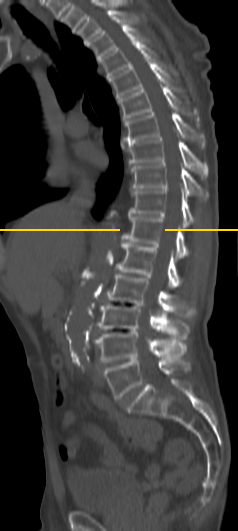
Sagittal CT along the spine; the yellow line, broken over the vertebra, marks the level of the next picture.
Level: T12.
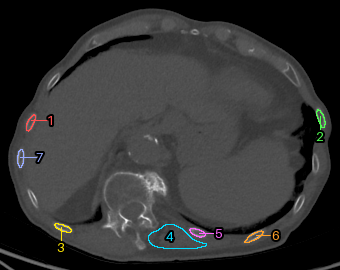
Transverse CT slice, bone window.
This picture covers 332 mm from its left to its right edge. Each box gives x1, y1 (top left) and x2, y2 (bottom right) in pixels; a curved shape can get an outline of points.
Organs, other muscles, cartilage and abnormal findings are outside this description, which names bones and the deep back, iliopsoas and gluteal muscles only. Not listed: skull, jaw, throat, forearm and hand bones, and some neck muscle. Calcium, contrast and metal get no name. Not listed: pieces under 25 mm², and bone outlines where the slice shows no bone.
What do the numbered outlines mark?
1: right rib
2: left rib
3: right rib
4: left deep back muscles
5: left rib
6: left rib
7: right rib
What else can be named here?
Part of T11: x1=135 y1=232 x2=144 y2=249 and x1=139 y1=221 x2=151 y2=229
T12 vertebra: x1=103 y1=172 x2=165 y2=237
Right deep back muscles: x1=80 y1=231 x2=134 y2=252
Right ribs: x1=86 y1=42 x2=97 y2=49 and x1=47 y1=74 x2=58 y2=89 and x1=28 y1=190 x2=37 y2=208
Left ribs: x1=283 y1=67 x2=299 y2=86 and x1=312 y1=155 x2=318 y2=173 and x1=293 y1=196 x2=303 y2=213